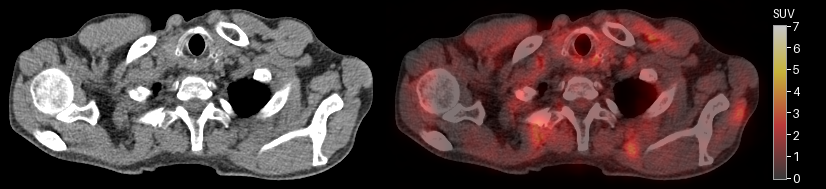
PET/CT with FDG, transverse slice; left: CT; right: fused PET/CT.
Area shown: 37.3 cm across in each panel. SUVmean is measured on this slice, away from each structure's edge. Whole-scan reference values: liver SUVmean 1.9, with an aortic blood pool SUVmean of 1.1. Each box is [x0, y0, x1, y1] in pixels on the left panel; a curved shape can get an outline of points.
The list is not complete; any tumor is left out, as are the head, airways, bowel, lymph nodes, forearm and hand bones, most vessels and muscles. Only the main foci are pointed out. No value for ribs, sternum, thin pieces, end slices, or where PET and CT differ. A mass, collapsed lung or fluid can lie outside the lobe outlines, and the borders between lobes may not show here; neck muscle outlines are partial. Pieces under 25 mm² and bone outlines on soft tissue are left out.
Lower neck and top of the chest.
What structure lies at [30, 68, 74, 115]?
Right humerus, SUVmean 0.7.
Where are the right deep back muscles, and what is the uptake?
At [159, 121, 187, 148]; SUVmean 1.6.
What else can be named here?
Left thyroid lobe: [216, 49, 221, 57]
Right ribs: [130, 88, 149, 100] and [141, 109, 162, 124]
Vertebrae (parts of two levels): [178, 78, 210, 99] and [201, 103, 229, 127] and [159, 106, 186, 128] and [181, 114, 204, 148]; SUVmean 1.0
Right scapula: [56, 100, 98, 124] and [34, 130, 65, 149]; SUVmean 0.5
Left clavicle: [217, 22, 249, 46]; SUVmean 1.2
Left scapula: outline 332,94 336,94 343,104 325,122 326,134 321,148 326,158 324,163 314,164 313,141 309,135 298,135 274,146 266,146 281,136 306,127 319,104; SUVmean 0.6
Left deep back muscles: [204, 123, 232, 151]; SUVmean 1.0
Right clavicle: [126, 36, 154, 64]; SUVmean 0.8
Left upper lobe: [228, 81, 266, 114]
Left ribs: [253, 69, 270, 80] and [258, 88, 287, 116] and [221, 100, 232, 114]
A focus of increased uptake lies in the lower neck or upper chest, left of the midline, at [240, 141, 249, 155]; peak SUV 3.3 in this picture. There is a focus of increased uptake in the lower neck or upper chest, left of the midline (peak SUV 3.1 in this picture), at [259, 29, 272, 42]. There is a focus of increased uptake in the lower neck or upper chest, right of the midline, next to a right rib and the right deep back muscles (peak SUV 3.1 in this picture), at [146, 122, 160, 143]. Focal uptake at the level of the lower neck or upper chest, 16 cm left of the midline, at [350, 108, 356, 118]: peak SUV 2.9 in this picture.